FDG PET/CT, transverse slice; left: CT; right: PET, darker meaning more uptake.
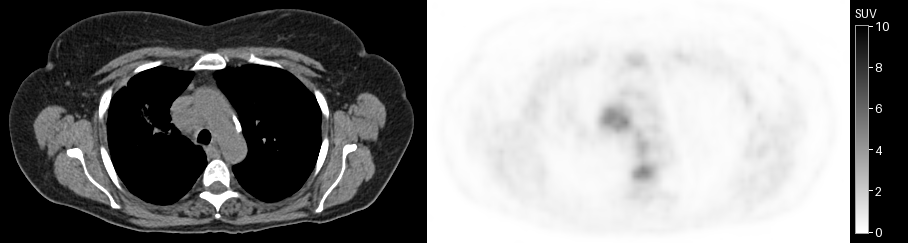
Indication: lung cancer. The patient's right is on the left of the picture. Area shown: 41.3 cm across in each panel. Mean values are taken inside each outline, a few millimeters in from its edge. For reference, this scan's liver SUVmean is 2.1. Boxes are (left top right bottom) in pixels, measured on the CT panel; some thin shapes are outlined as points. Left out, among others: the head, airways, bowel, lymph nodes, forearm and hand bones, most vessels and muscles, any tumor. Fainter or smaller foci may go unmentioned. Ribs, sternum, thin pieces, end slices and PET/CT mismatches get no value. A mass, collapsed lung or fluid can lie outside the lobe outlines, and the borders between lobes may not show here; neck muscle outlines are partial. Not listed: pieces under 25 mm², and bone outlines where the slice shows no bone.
Thoracic level.
| Structure | Location | Uptake |
|---|---|---|
| left lower lobe | (233 164 309 201) | SUVmean 0.2, well below the liver |
| right lower lobe | (113 151 195 204) | SUVmean 0.2, well below the liver |
| left upper lobe | (216 65 320 172) | SUVmean 0.3, well below the liver |
| right upper lobe | (108 67 206 177) | SUVmean 0.5, well below the liver |
| aorta | (196 88 246 163) | SUVmean 1.2, below the liver |
| left deep back muscles | (222 199 249 217) | SUVmean 0.6 |
| right deep back muscles | (185 201 214 218) | SUVmean 0.6 |
| left scapula | outline 351,144 356,147 345,157 344,170 340,179 325,198 322,208 318,210 324,195 341,172 343,149 346,145 | - |
| right scapula | outline 73,148 80,150 87,173 109,194 116,206 112,206 108,196 88,178 82,163 77,158 68,155 67,151 | - |
| sternum | (195 53 224 68) | - |
| vertebrae (parts of two levels) | (204 161 229 186) and (199 191 215 200) and (221 191 234 198) and (210 195 224 209) | SUVmean 3.6 |
| right ribs | (135 62 160 72) and (99 90 110 118) and (102 150 120 189) | - |
| left ribs | (250 56 281 67) and (316 91 328 117) and (315 139 326 174) | - |
Focal uptake in the chest, right of the midline, next to the aorta and the right upper lobe, at (175 108 202 131): peak SUV 4.7 in this picture.